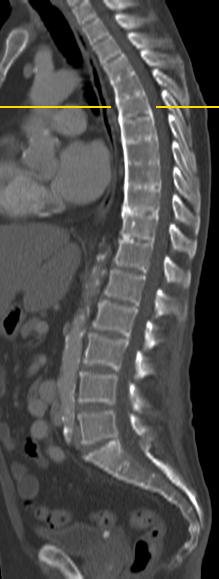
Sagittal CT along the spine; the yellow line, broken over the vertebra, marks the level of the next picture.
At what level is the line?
The slice is at T6.
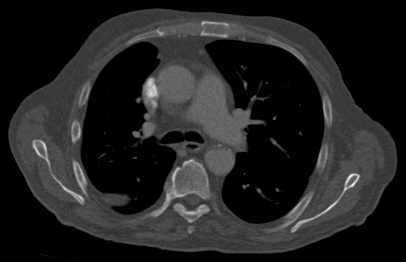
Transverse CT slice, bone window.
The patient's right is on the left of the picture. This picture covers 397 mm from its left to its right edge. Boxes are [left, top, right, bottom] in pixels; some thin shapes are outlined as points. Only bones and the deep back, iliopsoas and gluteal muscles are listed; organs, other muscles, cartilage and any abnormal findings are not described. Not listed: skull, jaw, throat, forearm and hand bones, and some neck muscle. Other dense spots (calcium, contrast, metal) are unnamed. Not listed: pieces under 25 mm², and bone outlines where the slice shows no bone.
Labeled structures:
- Part of T5: [187, 225, 193, 232]
- T6: [172, 159, 208, 198] and [174, 205, 209, 221]
- Left rib 3: [267, 37, 306, 66]
- Left rib 4: [323, 96, 331, 126]
- Left rib 5: [317, 145, 326, 173]
- Left rib 6: outline 309,193 311,193 310,200 291,223 271,232 264,230 271,230 282,224 287,214
- Right rib 3: [127, 28, 160, 44]
- Right rib 4: [78, 82, 89, 106]
- Right rib 5: [72, 120, 80, 143]
- Right rib 6: [73, 160, 86, 195]
- Right rib 7: [144, 194, 172, 217]
- Sternum: [198, 21, 229, 37]
- Left scapula: outline 351,173 358,174 358,180 330,209 301,224 294,231 291,230 299,220 312,217 327,208 340,195 345,180
- Right scapula: outline 35,139 45,143 50,167 55,177 67,188 81,195 84,199 83,203 64,190 54,179 46,161 32,146
- Left paraspinal muscles: [197, 217, 231, 236]
- Right paraspinal muscles: [152, 214, 185, 233]